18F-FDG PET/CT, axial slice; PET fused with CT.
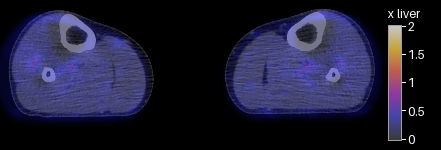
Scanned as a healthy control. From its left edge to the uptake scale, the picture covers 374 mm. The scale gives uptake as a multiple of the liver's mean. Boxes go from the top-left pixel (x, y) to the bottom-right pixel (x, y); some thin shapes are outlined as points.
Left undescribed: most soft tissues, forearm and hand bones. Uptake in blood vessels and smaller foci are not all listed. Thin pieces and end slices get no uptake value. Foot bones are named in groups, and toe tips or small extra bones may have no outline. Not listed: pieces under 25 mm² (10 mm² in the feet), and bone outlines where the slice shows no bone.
Lower legs.
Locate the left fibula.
At (326, 68) to (339, 81).
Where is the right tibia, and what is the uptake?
At (59, 14) to (95, 53); mean uptake 0.1 times the liver's.
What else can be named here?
Right fibula: (42, 67) to (55, 81)
Left tibia: (287, 12) to (325, 51); mean uptake 0.1 times the liver's